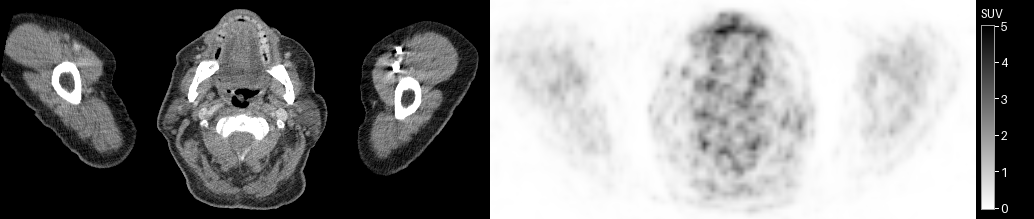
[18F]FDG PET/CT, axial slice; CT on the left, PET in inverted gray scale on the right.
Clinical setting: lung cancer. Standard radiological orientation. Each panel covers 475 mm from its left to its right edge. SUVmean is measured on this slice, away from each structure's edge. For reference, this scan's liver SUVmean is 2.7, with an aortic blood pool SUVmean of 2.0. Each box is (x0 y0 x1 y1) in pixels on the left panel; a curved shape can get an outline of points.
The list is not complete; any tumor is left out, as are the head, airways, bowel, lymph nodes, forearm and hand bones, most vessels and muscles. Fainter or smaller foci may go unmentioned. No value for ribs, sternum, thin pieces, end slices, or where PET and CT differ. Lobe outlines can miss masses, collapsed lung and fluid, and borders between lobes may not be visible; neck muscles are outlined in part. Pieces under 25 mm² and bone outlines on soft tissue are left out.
Level of the upper cervical spine.
| Structure | Location | Uptake |
|---|---|---|
| left humerus | (394 77 420 120) | SUVmean about 0.7 |
| right humerus | (52 62 81 105) | SUVmean about 1.0 |
| cervical vertebrae (parts of two levels) | (224 116 260 138) and (217 119 225 132) and (260 119 268 132) and (201 120 207 126) and (277 120 283 127) | - |
There is a focus of increased uptake at the level of the upper neck, over 4 cm in front of the spine, near the midline (peak SUV 4.7 in this picture), at (226 25 245 33).